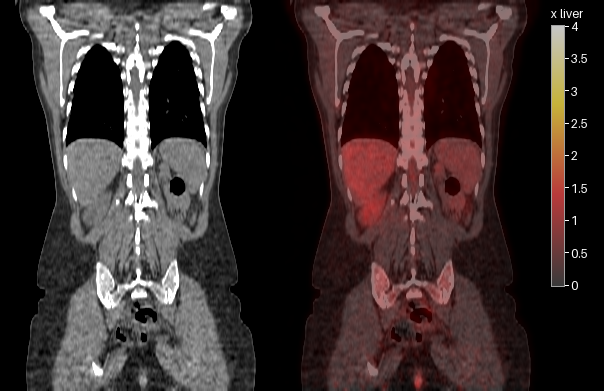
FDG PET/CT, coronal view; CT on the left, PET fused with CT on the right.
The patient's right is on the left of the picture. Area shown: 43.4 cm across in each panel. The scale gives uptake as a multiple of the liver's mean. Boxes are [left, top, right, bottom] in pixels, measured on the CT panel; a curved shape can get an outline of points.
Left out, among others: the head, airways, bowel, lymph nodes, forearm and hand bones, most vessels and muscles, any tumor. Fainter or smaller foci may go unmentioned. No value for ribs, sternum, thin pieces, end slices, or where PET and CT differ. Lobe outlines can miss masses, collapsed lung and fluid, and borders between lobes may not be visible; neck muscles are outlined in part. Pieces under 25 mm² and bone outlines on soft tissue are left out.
The plane lies in the back part of the trunk.
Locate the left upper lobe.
Outline 171,41 178,41 179,44 183,44 184,49 187,50 190,58 188,55 185,55 184,52 178,52 177,49 165,49 165,47 167,47.
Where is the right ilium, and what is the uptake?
At [96, 263, 113, 309]; mean uptake 0.8 times the liver's.
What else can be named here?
Right lower lobe: [67, 59, 123, 146]; mean uptake 0.3 times the liver's
Spleen: [159, 138, 206, 193]; mean uptake 0.7 times the liver's
Right ribs: [95, 34, 102, 37] and [105, 44, 115, 49] and [77, 47, 89, 58] and [114, 59, 119, 65] and [72, 63, 79, 74] and [121, 72, 125, 80] and [68, 81, 73, 93] and [124, 88, 127, 96] and [125, 100, 127, 112] and [67, 103, 70, 115] and [63, 128, 66, 140] and [64, 156, 66, 168] and [73, 191, 75, 199]
Right gluteus maximus: [56, 278, 104, 390] and [108, 357, 121, 377]; mean uptake 0.3 times the liver's
Vertebrae (parts of 15 levels): [135, 22, 137, 30] and [136, 34, 137, 40] and [134, 44, 138, 52] and [117, 47, 124, 52] and [149, 47, 154, 55] and [127, 53, 141, 62] and [122, 59, 132, 68] and [136, 59, 149, 71] and [127, 72, 129, 80] and [139, 72, 143, 80] and [127, 91, 132, 102] and [139, 91, 144, 102] and [127, 103, 146, 118] and [127, 119, 146, 134] and [125, 138, 148, 152] and [125, 153, 136, 168] and [138, 153, 149, 168] and [127, 175, 131, 187] and [144, 175, 148, 184] and [125, 191, 132, 205] and [135, 191, 156, 218] and [135, 228, 139, 243] and [136, 247, 139, 252]; mean uptake 0.7 times the liver's
Left deep back muscles: [141, 210, 176, 277] and [141, 19, 159, 55]; mean uptake 0.3 times the liver's
Right deep back muscles: [99, 210, 134, 281] and [116, 22, 134, 52]; mean uptake 0.3 times the liver's
Sacrum: outline 137,269 140,272 139,277 143,278 144,282 154,282 160,288 164,288 167,302 161,302 150,287 146,287 145,284 139,284 137,281 133,287 129,287 128,290 121,294 116,306 111,306 110,294 115,293 118,285 130,285 131,282 134,282 137,277 and [131, 288, 145, 296]; mean uptake 0.7 times the liver's
Left lower lobe: [149, 50, 206, 146]; mean uptake 0.3 times the liver's
Left ilium: [162, 260, 178, 302]; mean uptake 0.7 times the liver's
Liver: [67, 141, 121, 205]; here 1.1 times the whole liver's mean
Right scapula: outline 42,6 52,6 54,9 53,21 57,22 61,30 66,31 67,34 70,31 77,31 78,28 88,28 87,33 82,33 81,37 67,40 63,44 61,53 63,105 60,102 60,50 62,41 59,34 54,30 50,19 40,12; mean uptake 0.4 times the liver's
Left gluteus maximus: [157, 278, 223, 390]; mean uptake 0.3 times the liver's
Left ribs: outline 166,34 174,34 175,38 183,38 184,41 191,41 195,49 193,49 192,46 188,46 187,43 182,43 181,40 164,40 and [155, 47, 162, 52] and [191, 53, 198, 62] and [152, 59, 156, 65] and [195, 69, 201, 77] and [146, 72, 151, 77] and [198, 84, 203, 96] and [144, 88, 148, 93] and [145, 100, 148, 108] and [201, 103, 204, 115] and [205, 125, 208, 137] and [207, 153, 208, 165] and [150, 160, 152, 165] and [201, 185, 203, 193]
Right upper lobe: [81, 44, 110, 65]
Left clavicle: [204, 3, 211, 8]
Left scapula: outline 216,25 221,25 221,27 214,41 211,99 207,102 207,97 210,93 212,47 208,40 204,40 203,37 196,37 196,34 190,33 190,31 201,31 202,34 208,34 209,31 214,30 and [221, 6, 235, 18]; mean uptake 0.3 times the liver's
Right ischium: [92, 363, 102, 374]